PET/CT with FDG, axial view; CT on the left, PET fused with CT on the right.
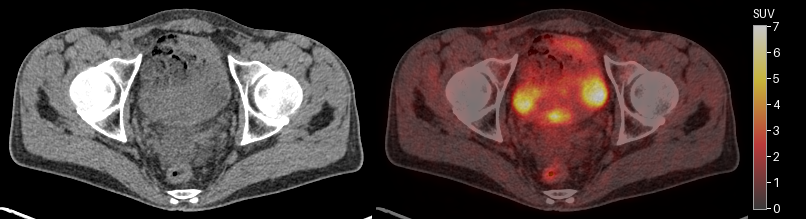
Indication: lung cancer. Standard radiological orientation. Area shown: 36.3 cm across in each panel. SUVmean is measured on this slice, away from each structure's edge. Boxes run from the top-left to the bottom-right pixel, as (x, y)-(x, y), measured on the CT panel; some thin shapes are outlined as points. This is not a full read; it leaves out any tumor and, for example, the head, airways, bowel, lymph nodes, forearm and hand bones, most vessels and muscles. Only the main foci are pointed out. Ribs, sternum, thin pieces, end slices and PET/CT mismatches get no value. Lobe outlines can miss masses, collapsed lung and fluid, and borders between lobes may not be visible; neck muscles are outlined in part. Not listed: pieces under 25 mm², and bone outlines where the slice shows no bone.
Pelvis.
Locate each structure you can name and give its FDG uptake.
| Structure | Location | Uptake |
|---|---|---|
| urinary bladder | (139, 44)-(229, 113) | peak above SUV 7, the top of the scale |
| left external iliac or femoral artery | (254, 42)-(264, 50) | - |
| right external iliac or femoral artery | (111, 40)-(119, 47) | - |
| left external iliac or femoral vein | (242, 43)-(253, 56) | - |
| right external iliac or femoral vein | (122, 43)-(130, 53) | - |
| left gluteus maximus | (217, 133)-(344, 193) | SUVmean 0.6 |
| right gluteus maximus | outline (28, 125) (48, 128) (65, 136) (82, 137) (121, 154) (147, 177) (158, 196) (151, 198) (96, 167) (34, 152) (25, 141) | SUVmean 0.6 |
| left gluteus medius | (310, 80)-(344, 138) | SUVmean 0.7 |
| right gluteus medius | (19, 62)-(51, 127) | SUVmean 0.7 |
| left gluteus minimus | (296, 70)-(322, 127) | SUVmean 0.8 |
| right gluteus minimus | outline (51, 82) (55, 82) (62, 101) (75, 113) (79, 121) (62, 115) (51, 106) (45, 93) (46, 85) | SUVmean 0.9 |
| left iliopsoas | (259, 40)-(299, 66) | SUVmean 0.8 |
| right iliopsoas | (76, 34)-(110, 56) | SUVmean 0.7 |
| left hip bone around the acetabulum | (228, 56)-(287, 144) | SUVmean 0.7 |
| right hip bone around the acetabulum | (80, 54)-(141, 141) | SUVmean 0.6 |
| sacrum | (169, 190)-(199, 203) | - |
| left femur | (254, 70)-(302, 117) | SUVmean 0.4 |
| right femur | (68, 69)-(115, 112) | SUVmean 0.4 |
On PET there is increased uptake at (138, 90)-(161, 112), (172, 110)-(191, 121) and (206, 78)-(230, 105), in or next to the urinary bladder (highest among them: peak above SUV 7, the top of the scale).